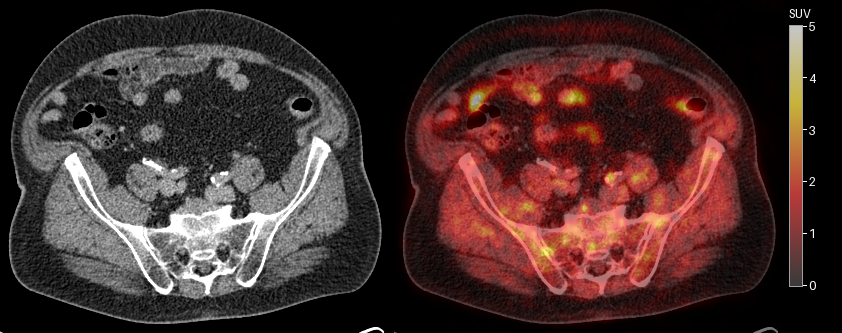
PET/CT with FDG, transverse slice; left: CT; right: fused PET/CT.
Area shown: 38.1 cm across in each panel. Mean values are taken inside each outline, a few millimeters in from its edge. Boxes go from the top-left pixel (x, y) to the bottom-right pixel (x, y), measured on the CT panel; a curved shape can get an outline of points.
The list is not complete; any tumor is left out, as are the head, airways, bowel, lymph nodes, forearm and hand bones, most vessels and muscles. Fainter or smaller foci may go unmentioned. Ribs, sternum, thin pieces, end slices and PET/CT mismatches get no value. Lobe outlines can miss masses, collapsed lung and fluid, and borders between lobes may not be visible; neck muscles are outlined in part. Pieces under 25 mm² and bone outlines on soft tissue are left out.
Pelvis.
| Structure | Location | Uptake |
|---|---|---|
| left iliac artery | (212, 171) to (231, 185) | - |
| right iliac artery | (143, 158) to (185, 179) | - |
| left iliac vein | (207, 186) to (236, 202) | mean SUV 1.8 |
| right iliac vein | (158, 178) to (176, 196) | mean SUV 1.8 |
| left paraspinal muscles | (214, 278) to (234, 294) | mean SUV 1.3 |
| right paraspinal muscles | (177, 280) to (202, 297) | mean SUV 1.5 |
| left gluteus maximus | (266, 248) to (325, 280) | mean SUV 1.1 |
| right gluteus maximus | (61, 257) to (143, 294) | mean SUV 1.0 |
| left gluteus medius | (271, 161) to (343, 254) | mean SUV 1.4 |
| right gluteus medius | (44, 183) to (131, 265) | mean SUV 1.6 |
| right gluteus minimus | outline (66, 174) (71, 178) (72, 183) (97, 219) (87, 216) (78, 207) (64, 180) | - |
| left iliopsoas muscle | (232, 144) to (310, 210) | mean SUV 1.7 |
| right iliopsoas muscle | (86, 163) to (156, 222) | mean SUV 1.7 |
| left iliac bone | outline (314, 137) (320, 138) (330, 151) (320, 166) (313, 187) (277, 226) (253, 284) (241, 285) (237, 280) (241, 271) (238, 271) (246, 265) (250, 238) (257, 228) (257, 212) (273, 214) (294, 197) (306, 173) | mean SUV 2.0 |
| right iliac bone | outline (72, 154) (79, 158) (103, 207) (126, 223) (142, 226) (146, 245) (162, 266) (163, 279) (173, 285) (168, 293) (160, 293) (150, 284) (129, 244) (90, 208) (64, 163) | mean SUV 2.0 |
| sacrum | (144, 208) to (257, 293) | mean SUV 2.0 |
Further areas of uptake in the abdomen or pelvis: (77, 94) to (88, 107); peak above the display maximum of SUV 5.